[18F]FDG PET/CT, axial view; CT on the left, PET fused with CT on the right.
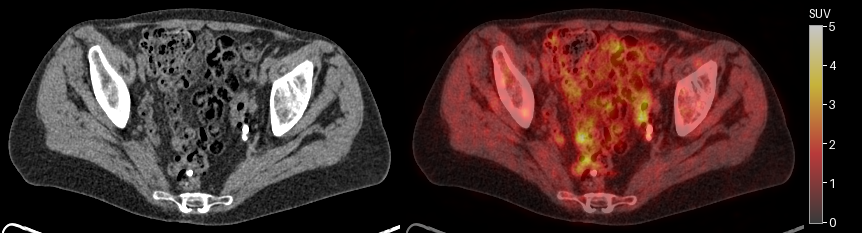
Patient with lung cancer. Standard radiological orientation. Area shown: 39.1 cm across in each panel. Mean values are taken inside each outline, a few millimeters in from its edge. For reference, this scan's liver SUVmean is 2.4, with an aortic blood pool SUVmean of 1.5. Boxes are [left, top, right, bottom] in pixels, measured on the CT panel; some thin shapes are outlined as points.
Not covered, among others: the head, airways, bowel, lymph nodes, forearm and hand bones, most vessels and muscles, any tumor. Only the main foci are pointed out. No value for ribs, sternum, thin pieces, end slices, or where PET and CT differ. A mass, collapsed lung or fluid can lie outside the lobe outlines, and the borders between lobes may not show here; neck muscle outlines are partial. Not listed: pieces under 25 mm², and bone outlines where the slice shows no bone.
Pelvic level.
Structures:
Left external iliac or femoral artery: [262, 55, 273, 68]
Right external iliac artery: [136, 54, 144, 64]
Left external iliac or femoral vein: [257, 69, 266, 85]
Right external iliac vein: [137, 65, 144, 81]
Left gluteus maximus: outline 348,134 353,134 349,150 338,161 314,165 255,195 244,196 245,186 251,180 288,155 313,143; mean SUV 0.8
Right gluteus maximus: outline 43,117 65,126 75,126 116,149 146,177 152,198 142,195 113,171 54,148 43,131; mean SUV 0.9
Left gluteus medius: [308, 75, 360, 138]; mean SUV 1.0
Right gluteus medius: [39, 54, 89, 125] and [93, 126, 110, 138]; mean SUV 1.1
Left gluteus minimus: outline 330,68 338,72 335,93 315,119 299,130 296,126 307,113; mean SUV 1.1
Right gluteus minimus: outline 71,48 78,49 81,54 82,74 90,93 106,115 106,121 88,110 68,79 67,55; mean SUV 1.2
Left iliopsoas muscle: [270, 44, 322, 78]; mean SUV 1.1
Right iliopsoas muscle: outline 88,31 98,32 132,60 135,70 130,81 123,81 99,46 85,38; mean SUV 1.1
Left iliac bone and acetabulum: [271, 61, 313, 135]; mean SUV 1.5
Right iliac bone: [88, 45, 128, 127]; mean SUV 1.6
Sacrum: [154, 191, 231, 212]; mean SUV 1.0